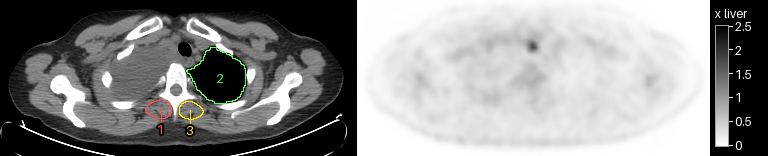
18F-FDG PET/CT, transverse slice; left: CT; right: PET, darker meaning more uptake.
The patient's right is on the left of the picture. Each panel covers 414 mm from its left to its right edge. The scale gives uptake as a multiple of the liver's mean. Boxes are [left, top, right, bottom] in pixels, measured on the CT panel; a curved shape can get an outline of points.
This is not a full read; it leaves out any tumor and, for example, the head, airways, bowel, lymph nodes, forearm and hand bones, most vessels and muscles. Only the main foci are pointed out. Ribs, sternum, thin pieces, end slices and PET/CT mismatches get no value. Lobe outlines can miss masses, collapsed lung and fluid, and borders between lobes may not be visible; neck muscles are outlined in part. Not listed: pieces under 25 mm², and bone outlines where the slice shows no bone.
Thoracic level.
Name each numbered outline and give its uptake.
1: right deep back muscles, mean uptake 0.3 times the liver's
2: left upper lobe, mean uptake 0.2 times the liver's
3: left deep back muscles, mean uptake 0.4 times the liver's
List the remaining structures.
Left clavicle: [187, 19, 220, 41]; mean uptake 0.3 times the liver's
Right clavicle: [127, 18, 161, 40]
Left scapula: outline 292,72 299,74 301,81 288,91 290,106 278,121 268,123 279,109 279,104 275,101 264,102 243,113 269,97; mean uptake 0.4 times the liver's
Right scapula: [51, 75, 85, 126]; mean uptake 0.4 times the liver's
Vertebrae (parts of two levels): [171, 64, 181, 68] and outline 171,69 184,71 186,93 195,96 182,100 175,113 171,102 159,95 165,91 167,74
Right ribs: [118, 46, 131, 59] and [103, 73, 111, 86] and [113, 102, 133, 108]
Left ribs: [217, 45, 232, 54] and [246, 69, 254, 83] and [187, 78, 192, 88] and [219, 101, 244, 109]
A focus of increased uptake lies in the chest, near the midline, at [173, 43, 179, 49]; peak uptake 1.8 times the liver's mean.